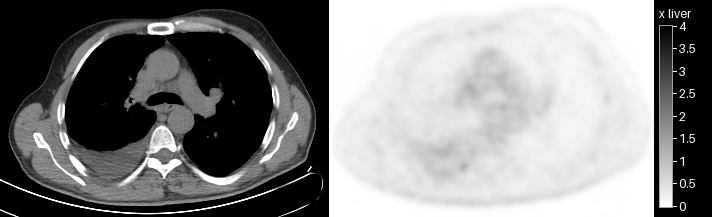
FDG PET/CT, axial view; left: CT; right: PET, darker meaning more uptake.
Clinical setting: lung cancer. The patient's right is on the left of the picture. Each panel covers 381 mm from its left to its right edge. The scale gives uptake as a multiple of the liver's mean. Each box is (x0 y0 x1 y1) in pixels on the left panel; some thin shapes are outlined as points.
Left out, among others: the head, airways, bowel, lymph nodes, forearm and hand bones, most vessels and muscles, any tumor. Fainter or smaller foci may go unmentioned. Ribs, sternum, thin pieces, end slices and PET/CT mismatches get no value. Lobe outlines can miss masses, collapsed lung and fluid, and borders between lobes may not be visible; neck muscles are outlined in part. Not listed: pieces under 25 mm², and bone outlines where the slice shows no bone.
The slice passes through the chest.
The left lower lobe is at (184 116 262 175), mean uptake 0.3 times the liver's. Right lower lobe, outline 154,114 155,120 146,133 140,139 120,148 99,151 86,148 72,138 81,132 97,130 132,132 151,121, mean uptake 0.6 times the liver's. The left upper lobe is at (168 32 271 134), mean uptake 0.2 times the liver's. Right upper lobe, (66 35 164 136), mean uptake 0.3 times the liver's. Aorta, (147 49 179 79) and (168 107 194 133), mean uptake 0.8 times the liver's. The pulmonary artery is at (177 72 209 113), mean uptake 0.8 times the liver's. Left deep back muscles, (168 168 196 189), mean uptake 0.3 times the liver's. The right deep back muscles are at (135 170 160 192), mean uptake 0.5 times the liver's. The left scapula is at outline 295,113 297,119 292,128 287,130 281,137 277,149 271,156 260,162 264,156 269,154 276,147 281,133 285,131 291,117. The right scapula is at outline 35,133 39,133 42,136 56,162 64,170 80,178 84,184 60,168 46,148 38,146 34,138. Sternum at (148 22 173 34). Vertebrae (parts of two levels), (150 126 175 152) and (149 159 157 162) and (148 160 180 176), mean uptake 0.8 times the liver's. Right ribs: (73 42 100 77) and (58 104 64 122) and (60 133 68 148) and (118 154 147 186) and (70 157 85 175). Left ribs at (255 50 270 72) and (272 87 278 106) and (263 123 273 149) and outline 189,164 214,178 236,176 236,179 227,184 213,183 196,174.